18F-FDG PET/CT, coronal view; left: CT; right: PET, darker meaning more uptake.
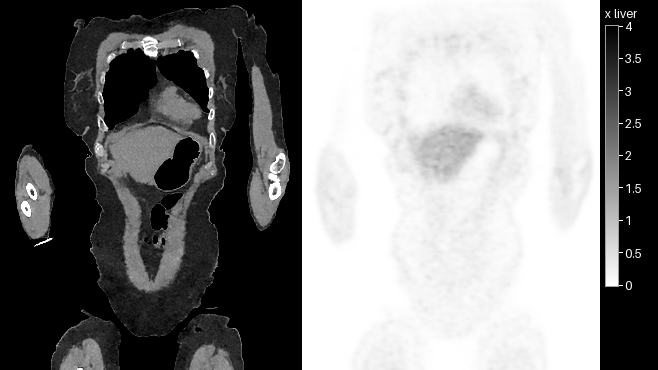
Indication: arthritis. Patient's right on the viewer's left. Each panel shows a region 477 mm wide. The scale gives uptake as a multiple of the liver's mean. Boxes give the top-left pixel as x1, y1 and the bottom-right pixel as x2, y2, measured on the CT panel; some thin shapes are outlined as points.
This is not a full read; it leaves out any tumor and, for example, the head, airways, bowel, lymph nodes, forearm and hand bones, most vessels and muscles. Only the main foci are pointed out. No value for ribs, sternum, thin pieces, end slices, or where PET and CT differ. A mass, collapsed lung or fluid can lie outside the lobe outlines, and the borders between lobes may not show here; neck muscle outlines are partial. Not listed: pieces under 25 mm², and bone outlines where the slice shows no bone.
The plane lies in the front part of the trunk.
[{"structure": "liver", "location": "x1=104 y1=125 x2=182 y2=183", "uptake": "mean uptake on this slice 1.0 times the whole liver's mean"}, {"structure": "middle lobe of the right lung", "location": "x1=101 y1=85 x2=151 y2=126", "uptake": "about 0.1 x liver"}, {"structure": "upper lobe of the left lung", "location": "x1=158 y1=49 x2=209 y2=110", "uptake": "about 0.1 x liver"}, {"structure": "upper lobe of the right lung", "location": "x1=103 y1=47 x2=155 y2=86", "uptake": "about 0.1 x liver"}, {"structure": "stomach with its contents", "location": "x1=148 y1=134 x2=202 y2=190", "uptake": "about 0.2 x liver"}, {"structure": "heart muscle", "location": "x1=188 y1=102 x2=199 y2=118"}, {"structure": "right ventricle", "location": "x1=159 y1=86 x2=191 y2=123", "uptake": "about 0.6 x liver"}, {"structure": "right femur", "location": "x1=76 y1=366 x2=83 y2=369"}, {"structure": "left humerus", "location": "x1=269 y1=151 x2=284 y2=174", "uptake": "about 0.1 x liver"}, {"structure": "sternum", "location": "x1=142 y1=37 x2=157 y2=56"}, {"structure": "right ribs", "location": "x1=107 y1=54 x2=114 y2=60 and x1=101 y1=72 x2=104 y2=80 and x1=98 y1=92 x2=102 y2=103 and x1=98 y1=117 x2=107 y2=130 and x1=95 y1=144 x2=100 y2=150"}, {"structure": "left ribs", "location": "x1=192 y1=50 x2=197 y2=56 and x1=203 y1=69 x2=208 y2=78 and x1=209 y1=87 x2=212 y2=98 and x1=208 y1=110 x2=213 y2=119 and x1=209 y1=132 x2=214 y2=144"}]